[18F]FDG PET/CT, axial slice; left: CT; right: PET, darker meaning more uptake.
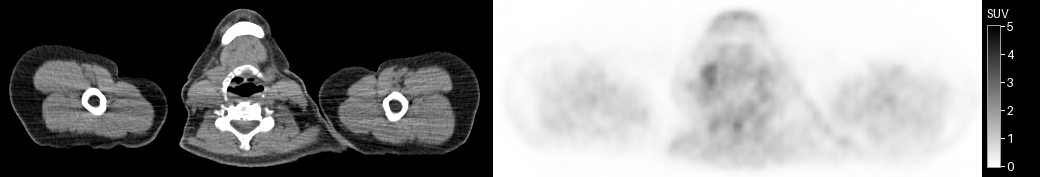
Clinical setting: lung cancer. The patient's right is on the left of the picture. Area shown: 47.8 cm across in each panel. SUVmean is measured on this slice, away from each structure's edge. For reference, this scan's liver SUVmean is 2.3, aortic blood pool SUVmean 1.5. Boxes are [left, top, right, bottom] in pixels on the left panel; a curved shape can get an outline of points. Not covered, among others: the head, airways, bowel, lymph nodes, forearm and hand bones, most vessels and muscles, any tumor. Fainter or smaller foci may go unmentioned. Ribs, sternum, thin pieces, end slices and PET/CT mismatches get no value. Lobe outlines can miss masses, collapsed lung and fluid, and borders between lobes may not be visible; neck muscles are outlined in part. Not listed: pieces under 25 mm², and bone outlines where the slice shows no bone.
Level of the middle cervical spine.
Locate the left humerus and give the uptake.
At [383, 92, 407, 121]; mean SUV 1.1.
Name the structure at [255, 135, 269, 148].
Left paraspinal muscles (part).
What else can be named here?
Cervical vertebra: outline 241,102 257,104 260,117 269,117 274,122 266,131 251,135 247,149 241,148 241,141 234,132 216,126 216,119 221,116 215,112 221,109 221,105 229,108 and [265, 109, 272, 114]; mean SUV 1.5
Right humerus: [82, 88, 106, 115]; mean SUV 1.0